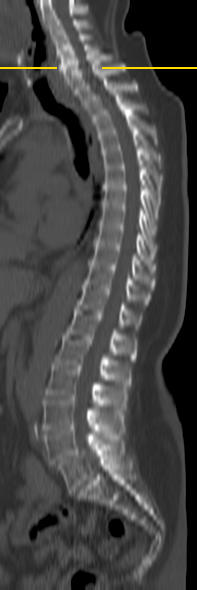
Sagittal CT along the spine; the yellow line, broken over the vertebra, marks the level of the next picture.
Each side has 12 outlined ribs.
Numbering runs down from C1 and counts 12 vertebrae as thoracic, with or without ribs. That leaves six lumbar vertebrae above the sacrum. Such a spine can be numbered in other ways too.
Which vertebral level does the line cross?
Level: C6.
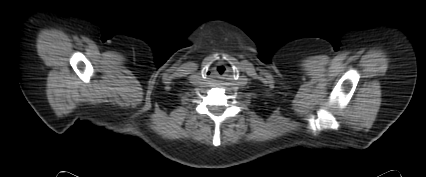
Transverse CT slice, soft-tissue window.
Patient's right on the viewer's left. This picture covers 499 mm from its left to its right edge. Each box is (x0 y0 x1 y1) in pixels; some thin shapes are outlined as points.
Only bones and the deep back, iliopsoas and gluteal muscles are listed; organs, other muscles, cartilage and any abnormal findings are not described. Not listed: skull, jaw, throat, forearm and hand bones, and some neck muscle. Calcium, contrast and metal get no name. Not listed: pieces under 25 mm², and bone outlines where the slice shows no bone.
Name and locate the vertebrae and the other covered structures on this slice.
Part of C5 at (210 89 220 92). C6 vertebra: outline 221,90 225,95 235,96 235,108 231,98 226,99 226,105 205,104 206,110 216,119 225,113 234,113 225,116 216,126 210,115 199,112 197,108 203,101 200,96 205,97 209,92. The part of C7 is at (213 127 219 145) and (225 106 244 112). The left clavicle is at (311 120 314 128). Left humerus at (330 70 358 107) and (322 110 329 114). The right humerus is at (70 53 91 81). Left scapula: (315 112 336 127). Left deep back muscles (part): (223 119 243 140). The right deep back muscles (part) are at (186 117 209 138).